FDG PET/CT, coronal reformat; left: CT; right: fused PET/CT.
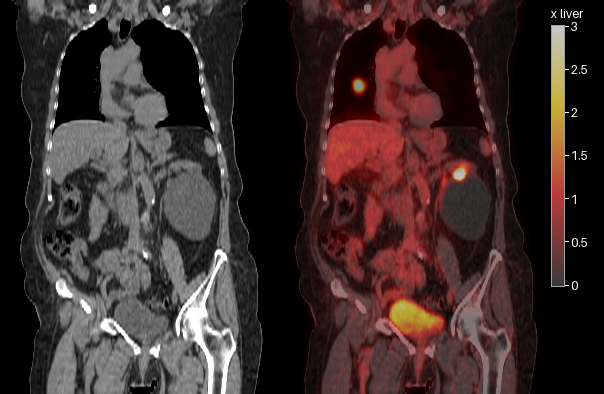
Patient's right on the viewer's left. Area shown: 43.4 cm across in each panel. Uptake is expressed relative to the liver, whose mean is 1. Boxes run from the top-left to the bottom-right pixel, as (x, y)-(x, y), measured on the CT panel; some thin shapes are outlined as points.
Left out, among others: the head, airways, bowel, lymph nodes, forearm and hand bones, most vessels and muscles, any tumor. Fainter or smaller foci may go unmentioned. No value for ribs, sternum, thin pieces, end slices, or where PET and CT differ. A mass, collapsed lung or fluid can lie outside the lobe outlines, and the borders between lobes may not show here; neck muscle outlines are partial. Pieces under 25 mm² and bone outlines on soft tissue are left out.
The plane lies in the middle of the trunk.
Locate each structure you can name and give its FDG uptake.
The bladder is at (115, 300)-(167, 337), up to 2.5 x liver. Left kidney at (179, 159)-(204, 187). Liver (51, 122)-(128, 183): mean uptake on this slice 1.0 times the whole liver's mean. Lower lobe of the left lung (159, 88)-(210, 130): about 0.1 x liver. Lower lobe of the right lung at (55, 106)-(103, 127). Middle lobe of the right lung, (57, 84)-(99, 115), about 0.2 x liver. The upper lobe of the left lung is at (132, 22)-(198, 105), about 0.1 x liver. Upper lobe of the right lung (59, 19)-(110, 87): about 0.1 x liver. Pancreas, (97, 166)-(125, 193) and (155, 153)-(175, 165), about 0.7 x liver. Spleen: (204, 138)-(215, 155). The stomach with its contents is at (136, 128)-(170, 152), about 0.6 x liver. The heart muscle is at outline (145, 94) (160, 94) (167, 103) (166, 118) (160, 121) (159, 124) (154, 124) (153, 127) (144, 127) (143, 124) (136, 124) (134, 121) (134, 116) (136, 116) (141, 122) (154, 122) (161, 115) (162, 106) (158, 100) (144, 99). The left atrium is at (132, 97)-(141, 112). Right atrium, (99, 94)-(126, 121), about 0.7 x liver. Left ventricle, (135, 100)-(161, 121), about 0.6 x liver. Aorta outline (135, 153) (141, 153) (143, 171) (148, 175) (148, 180) (151, 181) (154, 188) (154, 202) (151, 203) (148, 210) (148, 218) (145, 221) (142, 221) (143, 213) (146, 212) (145, 197) (138, 180) (138, 175) (141, 172) (138, 168) (134, 168) (133, 165) and (112, 44)-(140, 74) and (125, 97)-(132, 99): about 0.7 x liver. Left common iliac artery: (142, 247)-(152, 259). Left external iliac artery at (173, 291)-(176, 293). Right iliac artery at (122, 244)-(129, 255). Right external iliac artery: (102, 291)-(106, 299). Left common iliac vein: (132, 241)-(140, 252). Left external iliac vein: (172, 294)-(177, 305). Right external iliac vein at (105, 297)-(111, 309). Right common iliac vein: (128, 241)-(133, 246). IVC: (129, 200)-(137, 237) and (113, 122)-(125, 130). Portal or splenic vein at (103, 153)-(117, 165) and (94, 150)-(101, 155). Pulmonary artery (122, 63)-(140, 83): about 0.7 x liver. The left gluteus medius is at (216, 263)-(234, 324), about 0.2 x liver. Left gluteus minimus at (207, 281)-(219, 327). Left iliopsoas muscle outline (165, 238) (172, 241) (178, 250) (187, 285) (196, 275) (211, 269) (208, 277) (202, 281) (200, 287) (194, 290) (184, 302) (180, 299) (172, 281) (168, 277) (163, 262): about 0.2 x liver. The right iliopsoas muscle is at (73, 291)-(104, 346), about 0.3 x liver. Left iliac bone and acetabulum outline (216, 250) (222, 250) (226, 259) (223, 260) (212, 278) (204, 303) (204, 309) (207, 313) (206, 318) (199, 318) (198, 315) (187, 318) (184, 324) (179, 325) (180, 334) (177, 334) (175, 327) (177, 316) (181, 312) (182, 306) (188, 302) (195, 291) (209, 277) (215, 262): about 0.3 x liver. The left pubis is at (149, 344)-(159, 355). The right acetabulum and pubis are at outline (104, 319) (113, 319) (115, 324) (122, 328) (129, 340) (137, 344) (140, 352) (135, 355) (133, 347) (127, 343) (123, 334) (109, 334) (108, 330) (103, 330) (101, 325), about 0.6 x liver. The right iliac bone is at (56, 278)-(71, 296) and (81, 300)-(89, 312), about 0.3 x liver. Left clavicle at (163, 6)-(168, 15). Right clavicle at (89, 6)-(95, 12). Left femur (182, 313)-(234, 393): about 0.2 x liver. Right ribs at (83, 22)-(93, 30) and (70, 34)-(75, 40) and (61, 53)-(64, 58) and (57, 69)-(59, 77) and (56, 88)-(58, 93) and (54, 103)-(57, 108) and (51, 122)-(53, 127) and (48, 141)-(50, 149) and (47, 169)-(49, 174) and (48, 194)-(51, 199). Left ribs at (165, 25)-(174, 30) and (185, 34)-(189, 37) and (193, 47)-(197, 52) and (198, 63)-(201, 68) and (199, 75)-(202, 83) and (201, 88)-(204, 96) and (205, 106)-(208, 112) and (210, 122)-(213, 130) and (218, 144)-(220, 152) and (221, 169)-(223, 174).
Increased uptake in or close to the bladder lies at (117, 300)-(154, 321); up to 2.5 x liver. Increased uptake in or close to the left kidney lies at (179, 169)-(189, 177); peak above the display maximum of 3 x liver.
There is a focus of increased uptake in the right lung field, in or next to the middle lobe of the right lung (peak above the display maximum of 3 x liver), at (78, 78)-(90, 93).